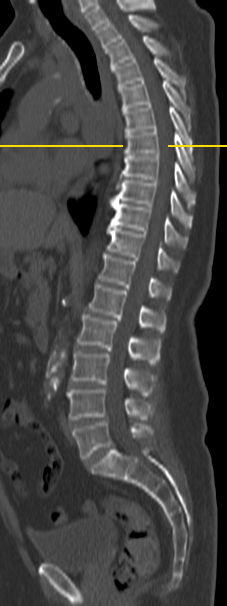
Sagittal CT along the spine; the yellow line, broken over the vertebra, marks the level of the next picture.
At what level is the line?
The slice is at T7.
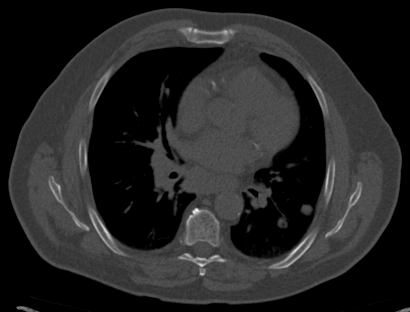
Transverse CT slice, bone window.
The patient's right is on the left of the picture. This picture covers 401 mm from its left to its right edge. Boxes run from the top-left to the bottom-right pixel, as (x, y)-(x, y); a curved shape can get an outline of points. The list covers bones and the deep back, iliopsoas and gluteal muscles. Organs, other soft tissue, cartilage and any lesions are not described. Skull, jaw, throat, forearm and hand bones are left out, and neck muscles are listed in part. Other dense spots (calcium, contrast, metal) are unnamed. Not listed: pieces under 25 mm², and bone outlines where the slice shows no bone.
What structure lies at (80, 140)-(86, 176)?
Right rib 6.
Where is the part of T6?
At (200, 268)-(205, 275).
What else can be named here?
Sternum: (191, 29)-(227, 44)
Left rib 7: outline (311, 233) (314, 233) (313, 241) (293, 263) (276, 269) (267, 267) (285, 259)
Left rib 5: (308, 74)-(328, 116)
T7: (186, 209)-(219, 246) and (177, 253)-(233, 266)
Right rib 5: (89, 70)-(109, 110)
Right rib 7: outline (89, 208) (96, 213) (114, 244) (126, 255) (114, 252) (104, 243) (92, 223)
Left rib 6: (324, 159)-(334, 206)
Left paraspinal muscles: (207, 265)-(248, 283)
Right scapula: outline (50, 177) (59, 185) (62, 199) (67, 208) (88, 227) (88, 230) (79, 227) (64, 206) (55, 198) (48, 184)
Left scapula: outline (359, 182) (361, 184) (359, 198) (348, 210) (341, 227) (335, 233) (325, 237) (344, 214) (350, 196)
Right paraspinal muscles: (149, 262)-(196, 280)